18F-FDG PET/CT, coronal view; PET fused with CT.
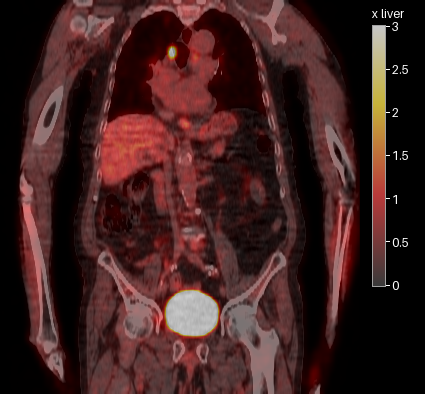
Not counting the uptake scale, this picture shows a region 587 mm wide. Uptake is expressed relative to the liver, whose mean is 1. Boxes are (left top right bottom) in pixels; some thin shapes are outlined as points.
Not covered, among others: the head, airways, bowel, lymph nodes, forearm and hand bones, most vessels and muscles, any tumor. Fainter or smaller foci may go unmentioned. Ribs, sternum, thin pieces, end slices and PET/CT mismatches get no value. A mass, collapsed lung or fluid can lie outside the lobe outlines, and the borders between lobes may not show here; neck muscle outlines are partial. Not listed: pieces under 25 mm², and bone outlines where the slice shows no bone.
The plane lies in the middle of the trunk.
The left adrenal is at (199 159 209 168). Bladder (167 297 216 334): peak above the display maximum of 3 x liver. Liver, (100 116 174 183), mean uptake on this slice 1.0 times the whole liver's mean. The lower lobe of the left lung is at (217 91 264 112), about 0.2 x liver. The lower lobe of the right lung is at (117 103 152 115). The middle lobe of the right lung is at (108 78 151 118), about 0.3 x liver. Upper lobe of the left lung (194 9 261 99): about 0.2 x liver. The upper lobe of the right lung is at (115 13 182 87), about 0.3 x liver. Pancreas, (210 141 225 155), about 0.8 x liver. The stomach with its contents is at (190 113 236 140), about 0.7 x liver. Left atrium, (163 81 207 112), about 0.7 x liver. The aorta is at (176 147 196 209) and (192 31 214 52), about 0.6 x liver. Left iliac artery at (202 266 218 274). Right iliac artery at outline 173,263 175,268 173,268 172,271 168,271 165,277 162,278 162,287 160,288 159,293 157,293 157,288 160,284 160,278 162,277 163,272 165,271 165,269 168,268 168,266 172,266. Left iliac vein: (185 253 202 265) and (220 288 225 296). Right common iliac vein at (174 247 181 259). Right iliac vein: (160 285 166 296). The IVC is at outline 163,134 168,138 166,152 170,163 170,187 172,188 170,196 173,200 178,234 182,243 175,243 167,202 166,175 163,168 163,159 160,158 and (160 109 173 118). Portal or splenic vein at (207 150 214 158). Pulmonary artery (193 59 215 74) and (157 69 178 83): about 0.8 x liver. The left gluteus medius is at (275 269 291 321), about 0.4 x liver. Right gluteus medius (92 278 104 315): about 0.4 x liver. Left gluteus minimus (262 278 275 321): about 0.2 x liver. Right gluteus minimus (103 269 117 315): about 0.4 x liver. Left iliopsoas muscle, outline 216,231 219,231 219,234 223,235 230,244 240,278 244,278 245,275 257,275 265,260 269,260 266,271 255,281 255,284 252,284 239,296 233,296 232,299 226,296 226,288 220,271 215,246, about 0.3 x liver. Right iliopsoas muscle (119 256 160 299) and (122 344 132 362): about 0.4 x liver. Left iliac bone and acetabulum outline 278,250 284,256 285,265 282,268 278,268 267,281 266,287 259,297 255,315 249,315 248,312 241,312 240,315 235,315 231,321 225,322 223,325 224,334 220,334 220,316 224,306 227,305 229,300 233,300 234,297 240,297 241,294 244,294 245,291 248,291 249,288 256,284 256,281 269,268 274,253 277,253: about 0.3 x liver. The left pubis is at (196 344 208 362), about 0.4 x liver. Right iliac bone and acetabulum outline 103,250 107,250 110,253 115,268 125,278 129,287 134,288 141,297 153,300 155,305 158,306 162,316 159,330 155,330 155,322 149,321 144,315 135,315 134,312 127,312 114,275 98,262 98,256: about 0.4 x liver. The right pubis is at (173 341 184 362), about 0.4 x liver. Left femur, (227 313 277 393), about 0.2 x liver. Right femur, (123 310 152 340), about 0.3 x liver. Left humerus, outline 326,125 332,128 335,137 343,147 353,175 353,177 345,178 345,187 340,172 334,165 330,155 325,130 and (340 191 345 199), about 0.2 x liver. Right humerus (34 84 63 146) and (70 16 85 33) and (21 175 31 193): about 0.2 x liver. Left scapula, outline 274,0 282,0 282,8 277,16 274,30 277,34 284,34 285,43 273,43 269,25 265,24 261,18 255,18 255,16 268,16, about 0.4 x liver. Right scapula, (85 16 113 40) and (75 0 91 5), about 0.4 x liver. Vertebrae (parts of four levels) (174 0 178 2) and (197 0 203 2) and (179 6 198 24) and (184 228 192 230) and (186 235 202 240): about 0.7 x liver. Right ribs: (141 6 176 18) and (122 34 129 43) and (116 50 120 55) and (110 63 115 71) and (109 81 113 90) and (104 100 109 112) and (100 122 105 133) and (95 144 99 158) and (97 169 101 180). Left ribs: (203 0 224 12) and (242 22 248 33) and (253 44 256 52) and (256 56 261 65) and (259 75 263 83) and (262 94 267 105) and (269 116 274 127) and (275 144 279 155) and (276 166 280 174).
A focus of increased uptake lies in the right lung field, in or next to the upper lobe of the right lung, at (167 47 176 58); peak above the display maximum of 3 x liver.